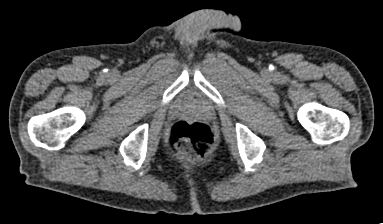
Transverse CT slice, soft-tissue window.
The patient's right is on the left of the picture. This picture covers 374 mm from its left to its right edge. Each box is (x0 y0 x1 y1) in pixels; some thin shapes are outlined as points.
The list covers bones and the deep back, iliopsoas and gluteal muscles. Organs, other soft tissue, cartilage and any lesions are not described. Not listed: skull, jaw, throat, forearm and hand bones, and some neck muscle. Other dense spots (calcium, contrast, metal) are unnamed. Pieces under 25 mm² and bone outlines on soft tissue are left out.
Pelvic level.
Labeled structures:
Left ischium: (235 122 265 171)
Left pubic bone: outline 197,69 221,95 224,106 215,105 195,85 194,72
Right ischium: (120 124 147 169)
Right pubic bone: outline 183,70 187,70 187,83 163,105 163,93 182,74
Left femur: (297 102 349 144)
Right femur: (27 106 85 150)
Left gluteus maximus: (212 150 344 200)
Right gluteus maximus: (40 155 173 200)
Left iliopsoas: (292 87 310 103)
Right iliopsoas: (68 87 88 105)